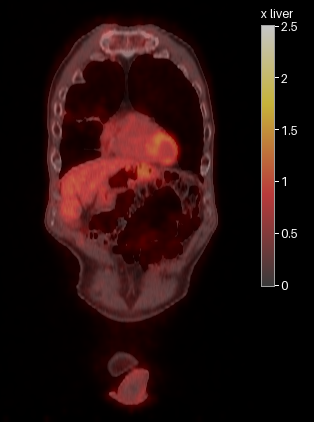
PET/CT with FDG, coronal slice; fused image.
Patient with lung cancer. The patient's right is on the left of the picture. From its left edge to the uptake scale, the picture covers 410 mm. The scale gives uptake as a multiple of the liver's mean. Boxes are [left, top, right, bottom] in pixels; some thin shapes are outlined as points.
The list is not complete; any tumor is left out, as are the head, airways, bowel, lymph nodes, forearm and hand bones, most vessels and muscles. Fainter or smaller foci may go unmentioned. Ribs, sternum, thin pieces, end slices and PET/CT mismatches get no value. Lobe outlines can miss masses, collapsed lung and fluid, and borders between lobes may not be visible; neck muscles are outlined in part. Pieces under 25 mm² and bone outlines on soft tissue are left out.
The plane lies in the front part of the trunk.
| Structure | Location | Uptake |
|---|---|---|
| gallbladder | [67, 219, 80, 230] | - |
| liver | [60, 159, 134, 224] | here 0.9 times the whole liver's mean |
| lower lobe of the left lung | [190, 166, 199, 171] | - |
| lower lobe of the right lung | [60, 147, 99, 174] | about 0.2 x liver |
| middle lobe of the right lung | [61, 113, 110, 149] | about 0.2 x liver |
| upper lobe of the left lung | [129, 56, 202, 168] | about 0.2 x liver |
| upper lobe of the right lung | [65, 59, 123, 118] | about 0.2 x liver |
| stomach with its contents | [95, 163, 163, 212] | about 0.8 x liver |
| heart muscle | [149, 131, 179, 165] | - |
| right atrium | [100, 125, 112, 143] | - |
| left ventricle | [157, 138, 174, 162] | about 0.8 x liver |
| right ventricle | [110, 113, 161, 162] | about 0.7 x liver |
| sternum | [105, 31, 148, 55] | - |
| right ribs | [72, 69, 84, 83] and [59, 88, 66, 99] and [54, 103, 61, 115] and [52, 122, 60, 137] and [51, 153, 58, 165] | - |
| left ribs | [181, 66, 186, 74] and [193, 84, 200, 93] and [200, 106, 205, 118] and [203, 128, 210, 140] and [201, 156, 209, 168] | - |